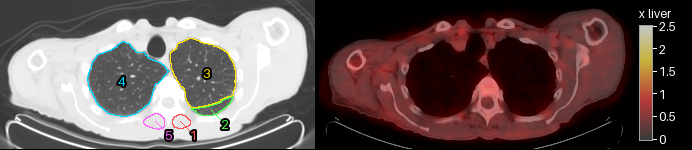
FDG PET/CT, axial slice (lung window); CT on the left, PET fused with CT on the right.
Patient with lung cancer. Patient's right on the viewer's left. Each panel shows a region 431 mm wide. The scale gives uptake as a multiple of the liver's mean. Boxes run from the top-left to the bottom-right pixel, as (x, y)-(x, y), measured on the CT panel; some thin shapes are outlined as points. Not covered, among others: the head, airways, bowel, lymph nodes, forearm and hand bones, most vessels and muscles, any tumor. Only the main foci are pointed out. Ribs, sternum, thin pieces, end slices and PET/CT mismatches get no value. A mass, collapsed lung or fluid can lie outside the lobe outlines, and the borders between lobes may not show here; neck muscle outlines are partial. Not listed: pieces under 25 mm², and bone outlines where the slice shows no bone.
Chest.
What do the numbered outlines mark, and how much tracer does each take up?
1: left deep back muscles, mean uptake 0.5 times the liver's
2: left lower lobe
3: left upper lobe, mean uptake 0.2 times the liver's
4: right upper lobe, mean uptake 0.2 times the liver's
5: right deep back muscles, mean uptake 0.5 times the liver's
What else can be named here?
Left clavicle: (179, 20)-(195, 28)
Right clavicle: (117, 22)-(130, 30)
Left humerus: (263, 17)-(288, 45); mean uptake 0.3 times the liver's
Right humerus: (28, 49)-(46, 69); mean uptake 0.6 times the liver's
Left scapula: outline (259, 44) (269, 50) (269, 61) (259, 71) (257, 89) (251, 102) (228, 122) (253, 96) (257, 83)
Right scapula: outline (68, 83) (71, 84) (78, 108) (89, 119) (100, 126) (109, 128) (108, 130) (92, 123) (78, 111) (72, 93) (69, 90) (64, 90) (62, 88) (63, 84) (65, 85)
Vertebrae (parts of two levels): (158, 77)-(177, 89) and (153, 87)-(183, 123)
Right ribs: (100, 45)-(113, 51) and (83, 65)-(89, 74) and (83, 86)-(88, 97) and (153, 92)-(157, 100) and (92, 106)-(101, 114) and (123, 117)-(136, 121)
Left ribs: (201, 38)-(216, 44) and (229, 52)-(237, 61) and (237, 70)-(242, 80) and (235, 89)-(242, 100) and (180, 91)-(184, 101) and (201, 116)-(221, 121)